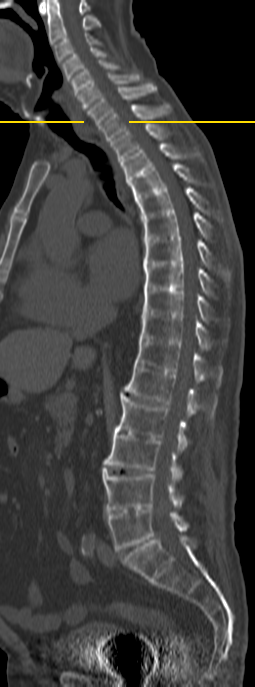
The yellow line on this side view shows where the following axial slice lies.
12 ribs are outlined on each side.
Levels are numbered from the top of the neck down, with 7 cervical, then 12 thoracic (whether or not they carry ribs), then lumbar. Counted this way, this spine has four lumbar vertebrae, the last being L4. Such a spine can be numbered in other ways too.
The line crosses the T1 vertebral body.
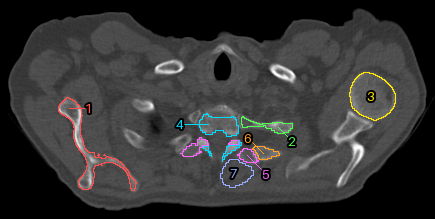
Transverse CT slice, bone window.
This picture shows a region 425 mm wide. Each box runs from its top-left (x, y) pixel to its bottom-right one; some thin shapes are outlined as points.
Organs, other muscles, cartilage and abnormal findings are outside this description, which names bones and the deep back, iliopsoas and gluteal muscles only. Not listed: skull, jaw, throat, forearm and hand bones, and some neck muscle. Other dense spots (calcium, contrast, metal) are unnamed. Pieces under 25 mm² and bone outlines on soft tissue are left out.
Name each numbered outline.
1: right scapula
2: left 1st rib
3: left humerus
4: T1 vertebra
5: T2 vertebra
6: left 2nd rib
7: left deep back muscles
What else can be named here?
Part of C7: (209, 105) to (235, 115)
Right 1st rib: (134, 99) to (153, 112) and (190, 112) to (199, 122)
Right 2nd rib: (123, 128) to (144, 148) and (171, 134) to (192, 149)
Left clavicle: (268, 63) to (295, 82)
Right clavicle: (155, 59) to (184, 74)
Left scapula: outline (349, 108) (374, 122) (356, 137) (364, 154) (345, 183) (336, 186) (350, 159) (345, 146) (320, 156) (305, 170) (298, 170) (317, 153) (335, 148) (332, 133) (345, 120)
Right deep back muscles: (172, 156) to (208, 184)